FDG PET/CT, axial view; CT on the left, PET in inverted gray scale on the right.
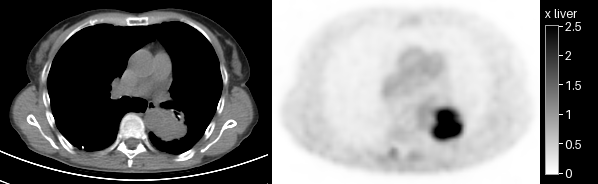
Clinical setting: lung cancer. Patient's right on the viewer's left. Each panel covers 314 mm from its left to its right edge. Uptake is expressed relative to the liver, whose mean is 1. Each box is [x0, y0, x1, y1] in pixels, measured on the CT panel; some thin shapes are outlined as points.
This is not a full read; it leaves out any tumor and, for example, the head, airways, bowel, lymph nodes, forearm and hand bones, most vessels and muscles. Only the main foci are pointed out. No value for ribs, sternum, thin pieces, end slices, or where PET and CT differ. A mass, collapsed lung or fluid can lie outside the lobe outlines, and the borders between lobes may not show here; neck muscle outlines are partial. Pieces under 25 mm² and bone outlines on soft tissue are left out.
Thoracic level.
Left lower lobe at [149, 124, 203, 153] and [162, 102, 171, 106]. Right lower lobe [50, 88, 146, 151]: mean uptake 0.2 times the liver's. Right middle lobe at [67, 69, 110, 92]. Left upper lobe [148, 22, 221, 130]: mean uptake 0.2 times the liver's. Right upper lobe [48, 24, 154, 92]: mean uptake 0.2 times the liver's. Aorta, [130, 49, 152, 74] and [144, 115, 159, 134], mean uptake 0.7 times the liver's. The pulmonary artery is at outline 158,52 166,53 170,59 171,69 167,80 141,96 118,95 115,91 118,86 137,84 151,74, mean uptake 0.7 times the liver's. The left deep back muscles are at [134, 154, 162, 168], mean uptake 0.7 times the liver's. The right deep back muscles are at [105, 153, 126, 166]. The left scapula is at [201, 120, 235, 151]. Right scapula: [28, 115, 56, 147]. The sternum is at [125, 17, 148, 25]. Vertebrae (parts of two levels): [120, 115, 143, 138] and [117, 147, 145, 158] and [128, 159, 131, 166]. Right ribs: [66, 24, 86, 39] and [42, 63, 49, 80] and [43, 93, 49, 107] and [47, 113, 54, 126] and [59, 136, 72, 152] and [111, 136, 119, 148]. The left ribs are at [189, 23, 209, 39] and [221, 67, 226, 83] and [217, 98, 223, 113] and [205, 123, 213, 138] and [144, 138, 149, 146] and [176, 150, 192, 160].
There is a focus of increased uptake in the left lung field, in or next to the left lower lobe (peak over 2.5 x liver, where the scale ends), at [159, 107, 190, 140].